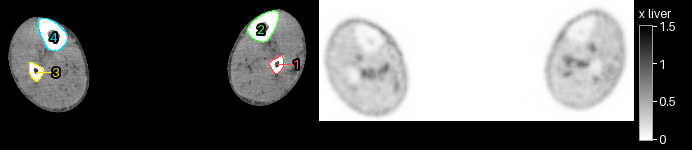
[18F]FDG PET/CT, axial slice; left: CT; right: PET, darker meaning more uptake.
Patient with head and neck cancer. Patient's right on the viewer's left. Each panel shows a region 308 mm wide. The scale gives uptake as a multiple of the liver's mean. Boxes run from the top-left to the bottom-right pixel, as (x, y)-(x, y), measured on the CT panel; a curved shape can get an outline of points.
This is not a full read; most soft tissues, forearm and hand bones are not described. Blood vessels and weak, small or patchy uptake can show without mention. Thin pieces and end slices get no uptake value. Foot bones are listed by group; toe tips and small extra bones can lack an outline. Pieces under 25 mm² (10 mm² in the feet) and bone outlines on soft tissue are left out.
The slice passes through the lower legs.
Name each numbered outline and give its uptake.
1: left fibula
2: left tibia, mean uptake 0.1 times the liver's
3: right fibula
4: right tibia, mean uptake 0.1 times the liver's